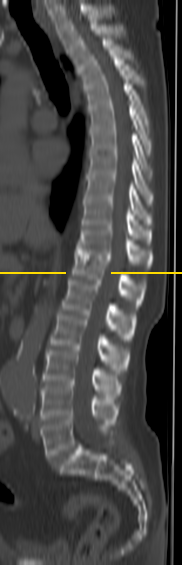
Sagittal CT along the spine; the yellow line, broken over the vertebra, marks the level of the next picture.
The line runs through the body of T12.
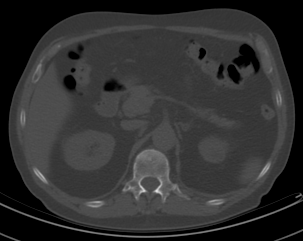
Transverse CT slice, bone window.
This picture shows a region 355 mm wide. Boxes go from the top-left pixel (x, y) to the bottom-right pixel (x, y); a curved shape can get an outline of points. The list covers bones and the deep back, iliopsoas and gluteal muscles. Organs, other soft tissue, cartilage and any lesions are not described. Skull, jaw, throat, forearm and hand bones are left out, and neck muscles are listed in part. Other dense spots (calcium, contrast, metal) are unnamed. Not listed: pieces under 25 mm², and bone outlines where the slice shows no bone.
Structures:
T12 vertebra: (131, 150) to (170, 202)
Left 9th rib: (276, 91) to (281, 106)
Left 10th rib: (257, 163) to (270, 179)
Left 11th rib: (206, 200) to (223, 204)
Left 12th rib: (170, 184) to (187, 198)
Right 9th rib: (20, 110) to (24, 126)
Right 10th rib: (33, 168) to (47, 184)
Right 11th rib: (86, 201) to (104, 207)
Right 12th rib: (122, 184) to (129, 191)
Left deep back muscles: (154, 197) to (204, 214)
Right deep back muscles: (101, 196) to (144, 215)